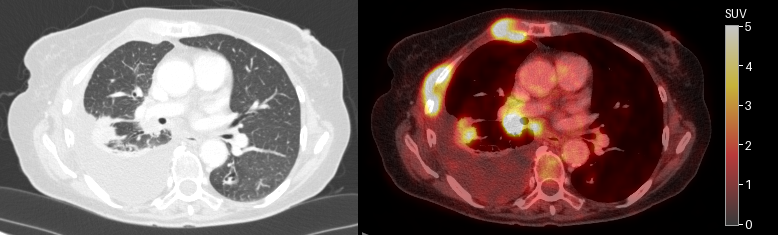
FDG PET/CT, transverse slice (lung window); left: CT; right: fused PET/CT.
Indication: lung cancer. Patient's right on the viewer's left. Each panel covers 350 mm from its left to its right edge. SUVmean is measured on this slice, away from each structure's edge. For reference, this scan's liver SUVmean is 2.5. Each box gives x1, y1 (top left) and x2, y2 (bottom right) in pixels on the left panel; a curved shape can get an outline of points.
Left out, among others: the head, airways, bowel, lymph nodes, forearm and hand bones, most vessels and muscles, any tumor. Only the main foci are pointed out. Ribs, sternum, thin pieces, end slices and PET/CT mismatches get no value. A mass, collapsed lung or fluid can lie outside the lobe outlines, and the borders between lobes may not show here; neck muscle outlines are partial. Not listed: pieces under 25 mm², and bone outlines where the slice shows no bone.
Chest.
The left lower lobe is at x1=210 y1=128 x2=300 y2=202, SUVmean about 0.6, well below the liver. The left upper lobe is at x1=179 y1=34 x2=300 y2=134, SUVmean about 0.5, well below the liver. Right upper lobe x1=83 y1=41 x2=173 y2=128: SUVmean about 0.7, well below the liver. The aorta is at x1=158 y1=58 x2=193 y2=93 and x1=199 y1=140 x2=226 y2=165, SUVmean about 1.9, below the liver. The pulmonary artery is at x1=193 y1=55 x2=227 y2=90 and x1=145 y1=100 x2=184 y2=117 and x1=238 y1=135 x2=246 y2=145, SUVmean about 1.7, below the liver. Left deep back muscles at x1=194 y1=203 x2=220 y2=216. Right deep back muscles: x1=161 y1=202 x2=186 y2=214. Left scapula: x1=314 y1=133 x2=328 y2=153. Right scapula: x1=43 y1=136 x2=75 y2=177. Sternum: x1=163 y1=23 x2=193 y2=35. The vertebrae (parts of two levels) are at outline 179,146 184,146 200,161 200,187 217,198 220,203 217,208 200,197 190,201 176,197 166,207 158,207 173,190 171,158 and x1=188 y1=205 x2=192 y2=214, SUVmean about 2.3. The right ribs are at x1=73 y1=58 x2=96 y2=84 and x1=62 y1=100 x2=70 y2=113 and x1=65 y1=131 x2=73 y2=147 and x1=87 y1=177 x2=121 y2=207 and x1=168 y1=179 x2=172 y2=188 and x1=151 y1=198 x2=161 y2=205. Left ribs: x1=254 y1=45 x2=281 y2=60 and x1=296 y1=88 x2=304 y2=102 and x1=301 y1=128 x2=306 y2=150 and x1=253 y1=182 x2=287 y2=207.
There is a focus of increased uptake in the chest, right of the midline, next to the pulmonary artery (peak over SUV 5, where the scale ends), at x1=141 y1=111 x2=163 y2=135. A focus of increased uptake lies in the chest, right of the midline, next to the right upper lobe, at x1=130 y1=19 x2=163 y2=41; peak over SUV 5, where the scale ends. A focus of increased uptake lies in the chest, right of the midline, next to the right upper lobe, at x1=61 y1=65 x2=88 y2=114; peak over SUV 5, where the scale ends. There is a focus of increased uptake in the chest, near the midline (peak over SUV 5, where the scale ends), at x1=166 y1=122 x2=179 y2=133. Focal uptake in the chest, right of the midline, at x1=101 y1=129 x2=112 y2=141: peak over SUV 5, where the scale ends.